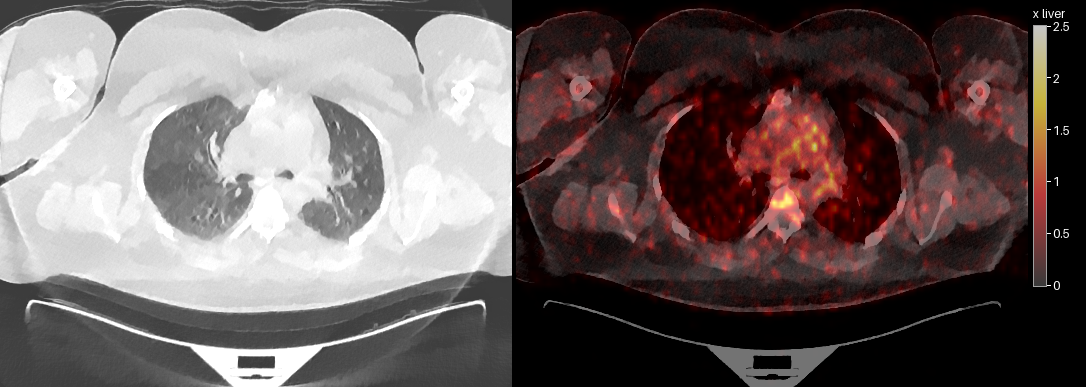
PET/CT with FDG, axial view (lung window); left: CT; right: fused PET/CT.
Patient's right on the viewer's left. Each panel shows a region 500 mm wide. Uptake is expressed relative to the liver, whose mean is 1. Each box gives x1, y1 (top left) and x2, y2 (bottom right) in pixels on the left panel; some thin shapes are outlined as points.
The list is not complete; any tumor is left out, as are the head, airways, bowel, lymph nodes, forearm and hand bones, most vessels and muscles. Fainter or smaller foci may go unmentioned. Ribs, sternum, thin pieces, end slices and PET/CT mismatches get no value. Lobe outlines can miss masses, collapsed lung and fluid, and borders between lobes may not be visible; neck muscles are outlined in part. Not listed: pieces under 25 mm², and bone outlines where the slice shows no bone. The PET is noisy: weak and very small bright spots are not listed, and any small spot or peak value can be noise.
Chest.
Structures:
Lower lobe of the left lung: outline 305,204 321,228 331,232 335,239 322,236 299,219 298,214
Lower lobe of the right lung: x1=156 y1=183 x2=252 y2=242; about 0.4 x liver
Upper lobe of the left lung: x1=307 y1=95 x2=384 y2=240; about 0.3 x liver
Upper lobe of the right lung: x1=143 y1=92 x2=249 y2=205; about 0.3 x liver
Aorta: x1=281 y1=181 x2=306 y2=207 and x1=252 y1=118 x2=280 y2=137; about 0.7 x liver
Pulmonary artery: x1=244 y1=112 x2=320 y2=191; about 0.9 x liver
Left paraspinal muscles: x1=274 y1=233 x2=308 y2=259; about 0.4 x liver
Right paraspinal muscles: x1=228 y1=232 x2=263 y2=259; about 0.4 x liver
Left humerus: x1=453 y1=79 x2=473 y2=104; about 0.6 x liver
Right humerus: x1=53 y1=74 x2=74 y2=99; about 0.5 x liver
Left scapula: outline 428,192 433,192 435,195 435,205 424,215 417,236 410,242 405,243 404,241 418,227
Right scapula: outline 93,194 99,194 103,214 108,220 108,227 119,235 119,239 115,239 107,233 103,218 93,210
Vertebrae (parts of two levels): x1=252 y1=188 x2=284 y2=217 and x1=253 y1=221 x2=261 y2=227 and x1=275 y1=221 x2=283 y2=227 and x1=252 y1=224 x2=284 y2=242; about 1.3 x liver
Right ribs: x1=151 y1=106 x2=176 y2=131 and x1=137 y1=176 x2=145 y2=198 and x1=231 y1=212 x2=252 y2=237 and x1=157 y1=221 x2=173 y2=239
Left ribs: x1=358 y1=112 x2=382 y2=142 and x1=381 y1=189 x2=390 y2=212 and x1=348 y1=232 x2=365 y2=248